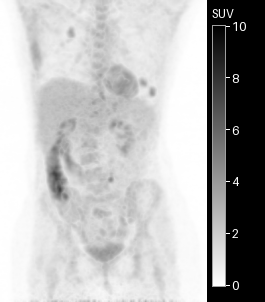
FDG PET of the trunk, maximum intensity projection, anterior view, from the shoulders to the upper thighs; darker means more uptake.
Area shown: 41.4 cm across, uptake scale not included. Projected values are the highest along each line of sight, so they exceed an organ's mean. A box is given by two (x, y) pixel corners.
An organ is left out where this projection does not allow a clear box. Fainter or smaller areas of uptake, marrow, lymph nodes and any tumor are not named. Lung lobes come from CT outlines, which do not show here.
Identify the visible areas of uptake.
Heart (78, 55)-(137, 101): peak SUV 4.2 in this picture. Liver, (36, 78)-(144, 158), projected value about SUV 2.4. Left kidney, (104, 110)-(138, 161), peak SUV 4.3 in this picture. The right kidney is at (49, 112)-(81, 168), peak SUV 4.2 in this picture. The urinary bladder is at (83, 241)-(124, 264), peak SUV 4.1 in this picture.
There is a focus of increased uptake in the right lung field, in or next to the right lower lobe (peak SUV 3.4 in this picture), at (67, 28)-(73, 36). There is a focus of increased uptake in the chest, right of the midline (peak SUV 3.3 in this picture), at (31, 41)-(40, 60).
Further areas of uptake project over the abdomen or pelvis at (47, 145)-(67, 200); peak SUV 7.4 in this picture.